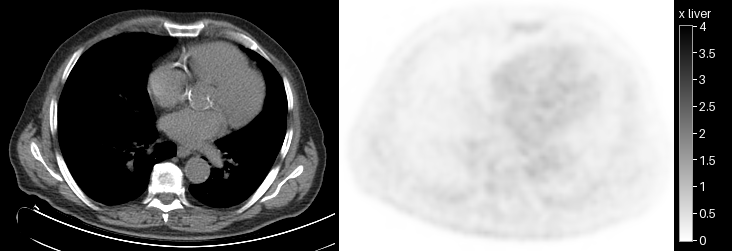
PET/CT with FDG, transverse slice; CT on the left, PET in inverted gray scale on the right.
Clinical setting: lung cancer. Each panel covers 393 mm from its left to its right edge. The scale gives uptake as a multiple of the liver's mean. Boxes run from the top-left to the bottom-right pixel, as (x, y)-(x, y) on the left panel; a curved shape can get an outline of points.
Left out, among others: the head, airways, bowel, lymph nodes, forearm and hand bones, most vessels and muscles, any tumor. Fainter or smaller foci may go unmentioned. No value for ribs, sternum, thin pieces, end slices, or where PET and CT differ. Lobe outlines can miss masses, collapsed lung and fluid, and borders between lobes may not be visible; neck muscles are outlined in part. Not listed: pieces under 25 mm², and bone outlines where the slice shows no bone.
Thoracic level.
| Structure | Location | Uptake |
|---|---|---|
| left lower lobe | (189, 138)-(266, 207) | mean uptake 0.4 times the liver's |
| right lower lobe | (59, 120)-(175, 204) | mean uptake 0.4 times the liver's |
| right middle lobe | (57, 33)-(174, 132) | mean uptake 0.2 times the liver's |
| left upper lobe | outline (247, 49) (259, 54) (275, 69) (287, 100) (283, 141) (268, 172) (263, 168) (265, 167) (259, 153) (251, 154) (250, 151) (235, 148) (232, 141) (224, 139) (247, 126) (265, 105) (265, 73) | mean uptake 0.3 times the liver's |
| myocardium | (215, 70)-(262, 124) | mean uptake 0.7 times the liver's |
| left atrium | (162, 107)-(223, 145) | mean uptake 0.8 times the liver's |
| right atrium | (148, 62)-(188, 107) | mean uptake 0.7 times the liver's |
| left ventricle | (211, 85)-(251, 112) | - |
| right ventricle | (186, 44)-(246, 84) | mean uptake 0.6 times the liver's |
| aorta | (185, 156)-(210, 183) | mean uptake 0.8 times the liver's |
| left deep back muscles | (169, 211)-(206, 227) | mean uptake 0.4 times the liver's |
| right deep back muscles | (123, 209)-(160, 224) | mean uptake 0.4 times the liver's |
| left scapula | (262, 166)-(302, 200) | - |
| right scapula | (31, 143)-(61, 179) | - |
| sternum | (166, 22)-(200, 36) | - |
| vertebrae (parts of two levels) | (153, 165)-(179, 193) and (148, 202)-(181, 211) and (163, 214)-(166, 220) | - |
| right ribs | (62, 52)-(78, 79) and (50, 101)-(56, 133) and outline (57, 156) (62, 160) (70, 177) (83, 196) (97, 209) (85, 203) (74, 192) (60, 169) and (146, 187)-(152, 201) | - |
| left ribs | (257, 49)-(267, 58) and (285, 79)-(292, 109) and (281, 132)-(291, 156) and outline (272, 170) (276, 170) (276, 173) (267, 188) (252, 204) (239, 211) (248, 203) and (180, 191)-(186, 203) | - |